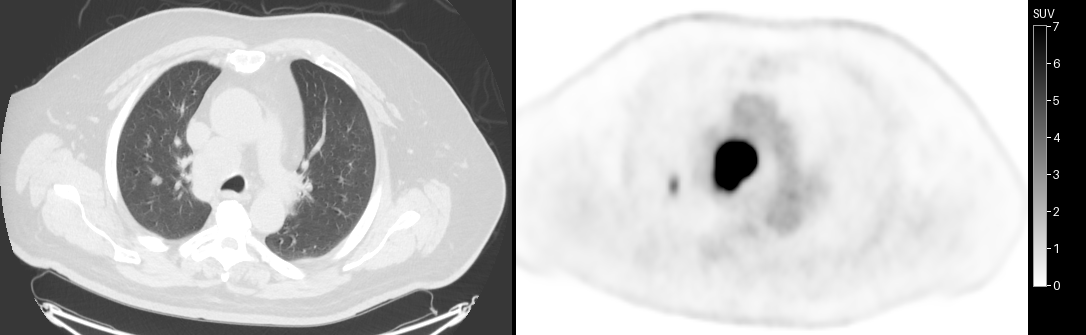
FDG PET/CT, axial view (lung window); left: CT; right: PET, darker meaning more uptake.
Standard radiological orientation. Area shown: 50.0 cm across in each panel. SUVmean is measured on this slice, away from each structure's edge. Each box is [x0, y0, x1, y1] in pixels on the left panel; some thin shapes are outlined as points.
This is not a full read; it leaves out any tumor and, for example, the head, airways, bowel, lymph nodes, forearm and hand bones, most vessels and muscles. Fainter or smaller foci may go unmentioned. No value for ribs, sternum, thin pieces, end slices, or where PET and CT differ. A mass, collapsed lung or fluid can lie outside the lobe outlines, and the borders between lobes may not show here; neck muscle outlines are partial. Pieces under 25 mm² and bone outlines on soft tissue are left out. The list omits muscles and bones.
Thoracic level.
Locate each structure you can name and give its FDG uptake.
| Structure | Location | Uptake |
|---|---|---|
| left lower lobe | [264, 215, 342, 261] | SUVmean 0.6 |
| right lower lobe | [174, 217, 207, 237] | - |
| left upper lobe | [288, 58, 374, 237] | SUVmean 0.5 |
| right upper lobe | [117, 61, 219, 239] | SUVmean 0.5 |
| aorta | [211, 89, 262, 142] and [249, 191, 283, 231] | SUVmean 1.9 |
| pulmonary artery | [259, 120, 289, 197] | SUVmean 1.9 |
There is a focus of increased uptake in the chest, near the midline, next to the right upper lobe and the aorta (peak above SUV 7, the top of the scale), at [195, 137, 242, 193].